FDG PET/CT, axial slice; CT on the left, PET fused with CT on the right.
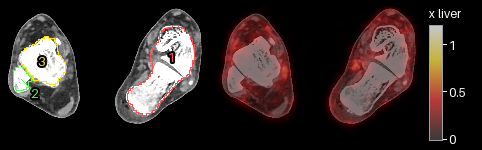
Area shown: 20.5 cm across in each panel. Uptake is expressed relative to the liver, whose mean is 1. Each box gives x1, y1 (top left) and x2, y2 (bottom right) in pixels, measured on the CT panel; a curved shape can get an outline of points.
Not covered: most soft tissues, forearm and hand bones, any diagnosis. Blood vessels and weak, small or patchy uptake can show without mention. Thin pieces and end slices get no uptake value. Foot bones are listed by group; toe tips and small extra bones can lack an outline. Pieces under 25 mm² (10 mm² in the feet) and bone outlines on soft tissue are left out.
Ankle or foot level.
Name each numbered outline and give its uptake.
1: left tarsal bones, mean uptake 0.1 times the liver's
2: right fibula, mean uptake 0.1 times the liver's
3: right tarsal bones, mean uptake 0.1 times the liver's
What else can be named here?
Left fibula: x1=188 y1=78 x2=192 y2=83
Right tibia: x1=55 y1=38 x2=61 y2=46